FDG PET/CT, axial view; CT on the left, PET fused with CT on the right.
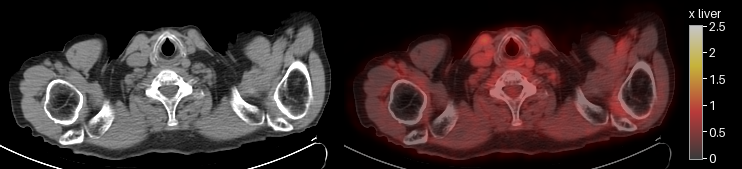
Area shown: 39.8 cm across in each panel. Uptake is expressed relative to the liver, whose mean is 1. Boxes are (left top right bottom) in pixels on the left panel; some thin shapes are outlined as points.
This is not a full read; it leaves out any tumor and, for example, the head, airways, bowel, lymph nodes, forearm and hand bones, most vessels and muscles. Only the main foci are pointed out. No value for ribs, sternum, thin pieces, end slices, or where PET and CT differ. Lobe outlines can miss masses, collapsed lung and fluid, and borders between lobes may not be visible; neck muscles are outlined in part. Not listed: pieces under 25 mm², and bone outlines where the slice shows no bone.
The slice passes through the lower neck.
Structures:
- Right thyroid lobe: (150 55 155 63)
- Left deep back muscles (part): (177 103 196 123); mean uptake 0.4 times the liver's
- Right deep back muscles (part): (139 101 163 124); mean uptake 0.5 times the liver's
- Left clavicle: (234 93 259 120); mean uptake 0.2 times the liver's
- Right clavicle: (90 106 111 128)
- Left humerus: (273 61 311 118); mean uptake 0.2 times the liver's
- Right humerus: (44 79 82 123); mean uptake 0.1 times the liver's
- Left scapula: (268 114 291 130)
- Right scapula: (61 130 83 143)
- Vertebra: outline 163,71 174,73 184,82 197,79 191,85 191,92 177,102 174,124 168,123 169,114 164,104 147,95 146,90 140,86 150,85